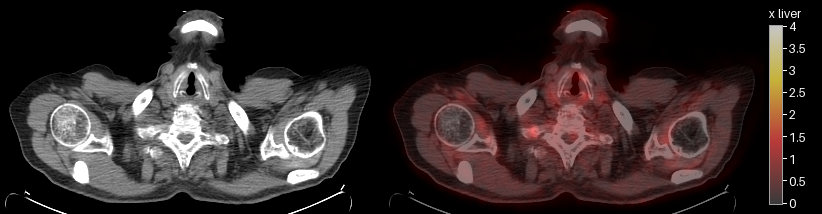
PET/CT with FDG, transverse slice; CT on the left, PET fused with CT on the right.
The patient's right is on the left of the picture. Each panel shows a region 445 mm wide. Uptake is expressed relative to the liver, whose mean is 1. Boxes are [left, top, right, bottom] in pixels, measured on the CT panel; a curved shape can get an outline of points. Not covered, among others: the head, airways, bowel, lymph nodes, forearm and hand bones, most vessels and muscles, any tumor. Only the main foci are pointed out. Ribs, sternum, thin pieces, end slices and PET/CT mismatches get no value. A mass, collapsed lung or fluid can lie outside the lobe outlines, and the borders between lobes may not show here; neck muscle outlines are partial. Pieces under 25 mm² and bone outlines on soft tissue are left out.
Level of the thoracic inlet.
Left deep back muscles, [190, 149, 212, 176], mean uptake 0.4 times the liver's. The right deep back muscles are at [155, 148, 176, 174], mean uptake 0.4 times the liver's. Left clavicle: [230, 103, 249, 133]. The right clavicle is at [132, 91, 150, 116]. The left humerus is at [284, 110, 325, 158], mean uptake 0.2 times the liver's. The right humerus is at [51, 104, 90, 148], mean uptake 0.2 times the liver's. Left scapula, [260, 132, 291, 158] and [288, 168, 317, 182], mean uptake 0.4 times the liver's. The right scapula is at [73, 134, 112, 153] and [71, 161, 87, 182], mean uptake 0.4 times the liver's. Vertebrae (parts of three levels), [172, 106, 206, 129] and outline 172,125 189,130 176,135 183,145 194,138 191,130 197,127 203,133 217,136 219,144 203,144 191,155 187,166 182,168 176,153 156,139 162,133 167,133 and [150, 148, 159, 156], mean uptake 0.5 times the liver's. Right rib: [137, 126, 170, 137]. Left rib at [215, 134, 228, 142].